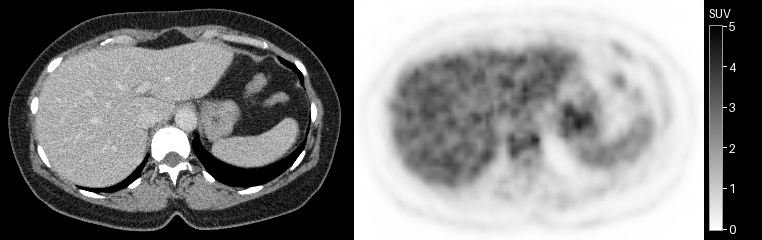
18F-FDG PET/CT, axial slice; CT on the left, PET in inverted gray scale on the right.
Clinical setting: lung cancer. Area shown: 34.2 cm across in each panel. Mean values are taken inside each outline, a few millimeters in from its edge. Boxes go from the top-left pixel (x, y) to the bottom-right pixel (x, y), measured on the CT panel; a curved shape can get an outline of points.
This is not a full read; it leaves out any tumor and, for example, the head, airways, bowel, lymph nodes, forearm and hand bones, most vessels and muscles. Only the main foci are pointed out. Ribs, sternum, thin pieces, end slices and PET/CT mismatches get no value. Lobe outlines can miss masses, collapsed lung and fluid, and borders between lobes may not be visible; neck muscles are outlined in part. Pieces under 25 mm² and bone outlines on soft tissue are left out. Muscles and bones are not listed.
Lower chest and upper abdomen.
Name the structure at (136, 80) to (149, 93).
Portal and splenic vein.
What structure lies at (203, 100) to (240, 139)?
Stomach, SUVmean 3.4.
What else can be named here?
Spleen: (212, 117) to (299, 167); SUVmean 2.1
Inferior vena cava: (136, 111) to (158, 128); SUVmean 2.0
Right lower lobe: (106, 165) to (142, 191)
Left lower lobe: outline (195, 139) (216, 162) (243, 171) (275, 165) (288, 159) (301, 145) (303, 147) (297, 158) (269, 181) (230, 185) (210, 175) (195, 153)
Left upper lobe: (281, 60) to (300, 74)
Aorta: (175, 108) to (197, 130); SUVmean 1.7
Liver: (36, 43) to (232, 187); SUVmean 2.8